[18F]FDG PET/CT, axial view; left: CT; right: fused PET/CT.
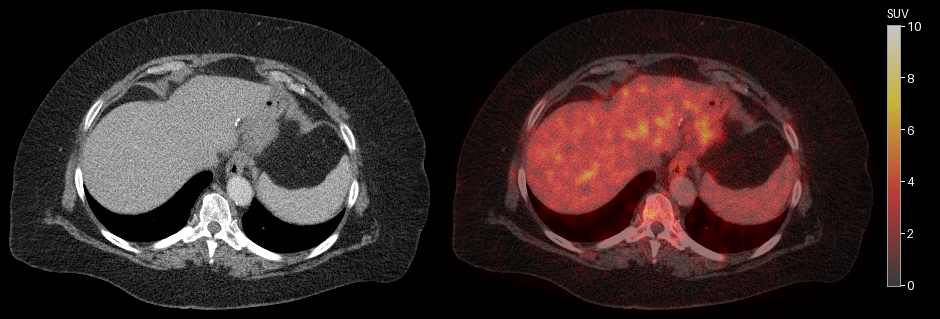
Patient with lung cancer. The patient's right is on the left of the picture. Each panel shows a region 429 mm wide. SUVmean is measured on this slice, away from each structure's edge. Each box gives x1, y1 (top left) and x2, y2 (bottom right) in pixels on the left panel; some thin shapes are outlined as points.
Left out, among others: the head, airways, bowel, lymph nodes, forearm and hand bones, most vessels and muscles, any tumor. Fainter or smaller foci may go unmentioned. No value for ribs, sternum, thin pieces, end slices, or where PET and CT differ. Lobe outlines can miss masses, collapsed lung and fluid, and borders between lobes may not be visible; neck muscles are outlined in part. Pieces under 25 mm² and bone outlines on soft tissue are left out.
Lower chest and upper abdomen.
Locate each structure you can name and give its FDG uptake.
Liver, x1=83 y1=75 x2=271 y2=213, mean SUV 3.4. Lower lobe of the left lung, x1=243 y1=200 x2=342 y2=253, mean SUV 1.1. The lower lobe of the right lung is at outline 201,172 210,172 211,179 194,198 187,221 179,230 156,241 129,241 118,236 98,219 86,196 88,192 98,205 114,214 145,214 167,203, mean SUV 1.0. Spleen, x1=258 y1=157 x2=350 y2=222, mean SUV 2.4. Stomach with its contents, x1=241 y1=91 x2=288 y2=151, mean SUV 4.2. Aorta x1=226 y1=175 x2=253 y2=207: mean SUV 1.8. IVC x1=195 y1=155 x2=217 y2=168: mean SUV 2.0. The left paraspinal muscles are at x1=215 y1=243 x2=257 y2=273, mean SUV 0.8. The right paraspinal muscles are at x1=158 y1=242 x2=207 y2=265, mean SUV 1.0. The vertebrae (parts of two levels) are at x1=184 y1=194 x2=240 y2=250 and x1=208 y1=240 x2=216 y2=254, mean SUV 3.5. Right ribs: x1=84 y1=101 x2=100 y2=128 and x1=75 y1=169 x2=83 y2=200 and outline 195,216 197,218 196,222 182,239 163,247 155,245 189,225 and x1=103 y1=231 x2=139 y2=251. Left ribs: x1=341 y1=125 x2=354 y2=150 and x1=348 y1=181 x2=357 y2=207 and outline 233,221 251,242 279,257 271,259 261,256 243,246 231,227 and x1=306 y1=235 x2=336 y2=257.